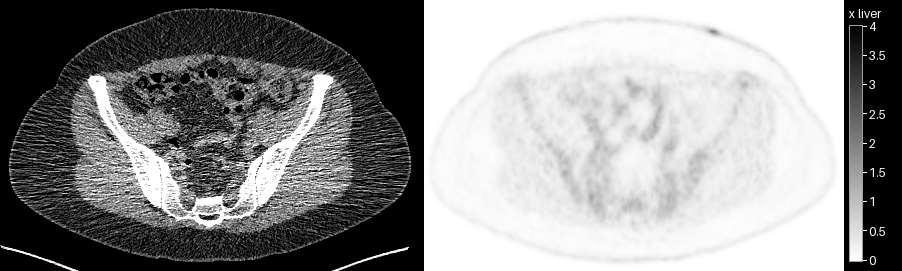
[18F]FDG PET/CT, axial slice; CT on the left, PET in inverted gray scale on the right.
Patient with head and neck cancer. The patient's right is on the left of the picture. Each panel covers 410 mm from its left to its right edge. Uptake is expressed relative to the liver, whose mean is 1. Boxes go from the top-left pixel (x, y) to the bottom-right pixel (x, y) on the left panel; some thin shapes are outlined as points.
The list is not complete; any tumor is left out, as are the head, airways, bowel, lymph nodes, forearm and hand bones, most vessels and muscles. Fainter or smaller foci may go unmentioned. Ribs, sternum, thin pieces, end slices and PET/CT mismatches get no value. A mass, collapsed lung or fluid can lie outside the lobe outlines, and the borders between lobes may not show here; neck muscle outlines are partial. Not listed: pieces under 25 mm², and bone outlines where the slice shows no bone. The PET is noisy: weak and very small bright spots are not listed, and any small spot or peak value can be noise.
Pelvis.
The right iliac artery is at (168, 117) to (173, 123). Left iliac vein: (246, 132) to (259, 146). The right iliac vein is at (166, 124) to (176, 134). Left gluteus maximus, outline (339, 161) (347, 161) (350, 176) (344, 187) (330, 199) (264, 227) (252, 225) (252, 220) (275, 200) (295, 186) (322, 177), about 0.3 x liver. Right gluteus maximus outline (80, 158) (93, 166) (114, 191) (159, 209) (170, 223) (161, 227) (144, 222) (89, 196) (75, 174) (75, 161): about 0.3 x liver. Left gluteus medius, (289, 94) to (350, 179), about 0.3 x liver. Right gluteus medius (70, 106) to (137, 190): about 0.3 x liver. The left gluteus minimus is at (309, 103) to (328, 136). The right gluteus minimus is at outline (87, 94) (93, 98) (100, 119) (111, 132) (116, 143) (90, 114) (86, 100). Left iliopsoas muscle, (251, 84) to (314, 143), about 0.3 x liver. Right iliopsoas muscle (110, 95) to (168, 143): about 0.3 x liver. Left iliac bone outline (318, 73) (331, 77) (331, 83) (322, 96) (319, 114) (292, 150) (273, 192) (264, 203) (259, 203) (255, 187) (259, 159) (273, 144) (285, 138) (309, 111) (315, 100) (313, 76): about 0.7 x liver. The right iliac bone is at outline (93, 75) (105, 79) (109, 103) (124, 130) (159, 159) (160, 200) (156, 205) (143, 193) (125, 148) (100, 114) (89, 85) (89, 78), about 0.7 x liver. Sacrum, outline (160, 160) (167, 164) (179, 189) (179, 203) (187, 211) (193, 208) (198, 198) (209, 197) (220, 197) (224, 207) (233, 207) (240, 198) (240, 189) (248, 178) (251, 163) (257, 160) (254, 210) (246, 216) (224, 218) (210, 227) (189, 217) (176, 218) (161, 206), about 0.9 x liver.